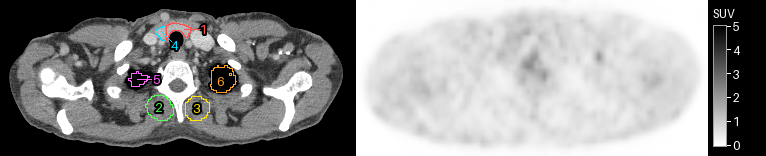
18F-FDG PET/CT, axial view; left: CT; right: PET, darker meaning more uptake.
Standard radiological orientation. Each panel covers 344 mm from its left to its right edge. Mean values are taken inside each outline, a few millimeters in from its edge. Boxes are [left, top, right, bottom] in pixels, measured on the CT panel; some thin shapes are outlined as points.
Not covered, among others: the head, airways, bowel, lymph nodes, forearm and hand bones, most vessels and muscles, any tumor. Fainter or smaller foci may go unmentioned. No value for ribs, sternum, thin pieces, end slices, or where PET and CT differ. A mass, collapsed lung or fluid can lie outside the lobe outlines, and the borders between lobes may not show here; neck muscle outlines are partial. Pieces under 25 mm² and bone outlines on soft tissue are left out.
The slice passes through the thoracic inlet.
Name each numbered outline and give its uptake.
1: left thyroid lobe
2: right deep back muscles, SUVmean about 0.6
3: left deep back muscles, SUVmean about 0.4
4: right thyroid lobe
5: right upper lobe
6: left upper lobe
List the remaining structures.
Left clavicle: [218, 35, 234, 50]
Right clavicle: [116, 41, 131, 59]
Right humerus: [37, 65, 59, 86]
Left scapula: outline 297,71 307,73 311,85 293,97 294,114 289,126 282,130 284,104 265,93 263,88 281,86; SUVmean about 1.0
Right scapula: [41, 75, 92, 103] and [57, 108, 72, 133]; SUVmean about 1.1
Vertebra: [156, 62, 196, 120]; SUVmean about 1.5
Right ribs: [118, 65, 128, 74] and [109, 87, 119, 97]
Left ribs: [228, 60, 239, 68] and [241, 84, 250, 95]